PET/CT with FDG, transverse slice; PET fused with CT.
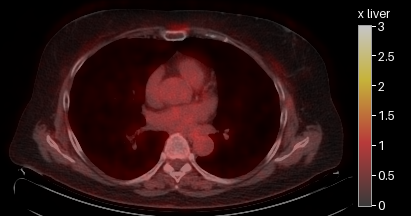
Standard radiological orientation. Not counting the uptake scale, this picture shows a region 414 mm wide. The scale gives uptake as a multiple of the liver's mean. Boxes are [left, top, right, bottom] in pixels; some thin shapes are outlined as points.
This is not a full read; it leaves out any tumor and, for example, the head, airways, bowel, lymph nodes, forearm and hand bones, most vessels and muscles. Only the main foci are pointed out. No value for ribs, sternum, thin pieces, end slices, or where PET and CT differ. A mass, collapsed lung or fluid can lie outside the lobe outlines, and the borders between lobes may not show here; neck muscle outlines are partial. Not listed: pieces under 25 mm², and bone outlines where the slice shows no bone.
Thoracic level.
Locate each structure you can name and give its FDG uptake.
Lower lobe of the left lung, [198, 117, 279, 178], about 0.2 x liver. The lower lobe of the right lung is at [70, 104, 167, 179], about 0.3 x liver. Middle lobe of the right lung [70, 43, 169, 119]: about 0.2 x liver. Upper lobe of the left lung, [176, 38, 279, 128], about 0.2 x liver. Upper lobe of the right lung: [116, 39, 175, 55]. Left atrium, [157, 106, 202, 130], about 0.8 x liver. Right atrium, [144, 70, 160, 103], about 0.7 x liver. Right ventricle, [174, 59, 204, 86], about 0.7 x liver. Aorta [161, 77, 190, 103] and [193, 135, 213, 156]: about 0.8 x liver. The left paraspinal muscles are at [181, 174, 209, 189], about 0.5 x liver. Right paraspinal muscles, [148, 174, 173, 188], about 0.4 x liver. Left scapula at [275, 138, 308, 161]. Right scapula at [47, 136, 73, 161]. Sternum at [163, 31, 185, 40]. The vertebrae (parts of two levels) are at [165, 134, 189, 158] and [164, 164, 172, 170] and [181, 164, 189, 170] and [164, 168, 189, 181]. The right ribs are at [71, 58, 83, 76] and [63, 92, 68, 110] and [69, 131, 84, 161] and [131, 173, 148, 181]. Left ribs at [225, 39, 239, 47] and [275, 82, 284, 99] and [280, 111, 286, 126] and [266, 140, 279, 162] and [209, 175, 226, 182].